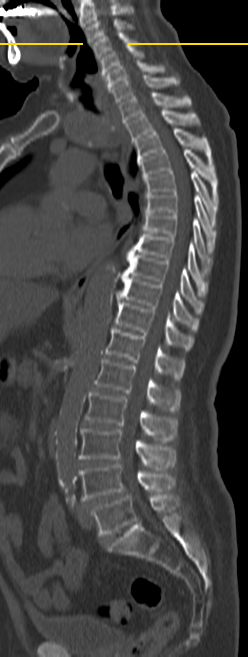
Sagittal CT along the spine; the yellow line, broken over the vertebra, marks the level of the next picture.
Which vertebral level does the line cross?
The line runs through the body of C4.
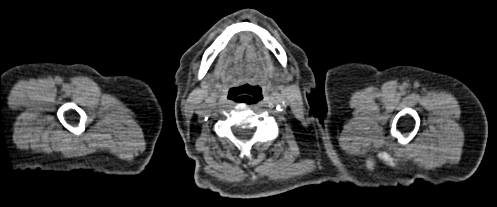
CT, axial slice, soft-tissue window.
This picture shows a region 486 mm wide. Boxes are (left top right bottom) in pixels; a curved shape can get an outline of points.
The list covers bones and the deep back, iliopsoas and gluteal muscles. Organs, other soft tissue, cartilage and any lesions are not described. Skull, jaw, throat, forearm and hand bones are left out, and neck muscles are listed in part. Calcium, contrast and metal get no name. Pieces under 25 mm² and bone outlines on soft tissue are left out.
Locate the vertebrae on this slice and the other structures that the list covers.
Anatomy:
Part of C3: (235 104 245 107)
C4 vertebra: (215 110 277 156)
Part of C5: (263 127 273 140)
Left humerus: (391 108 419 144)
Right humerus: (58 103 86 135)
Left scapula: (380 155 390 162)